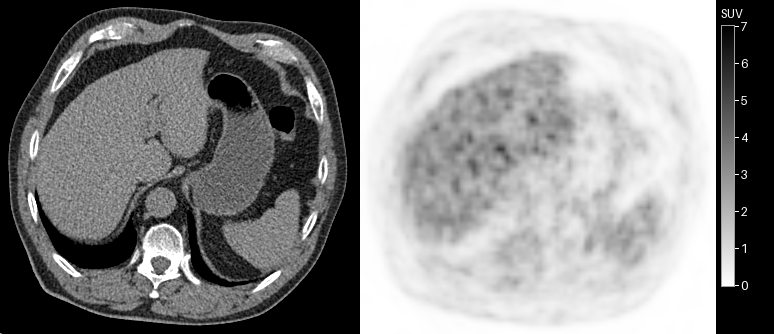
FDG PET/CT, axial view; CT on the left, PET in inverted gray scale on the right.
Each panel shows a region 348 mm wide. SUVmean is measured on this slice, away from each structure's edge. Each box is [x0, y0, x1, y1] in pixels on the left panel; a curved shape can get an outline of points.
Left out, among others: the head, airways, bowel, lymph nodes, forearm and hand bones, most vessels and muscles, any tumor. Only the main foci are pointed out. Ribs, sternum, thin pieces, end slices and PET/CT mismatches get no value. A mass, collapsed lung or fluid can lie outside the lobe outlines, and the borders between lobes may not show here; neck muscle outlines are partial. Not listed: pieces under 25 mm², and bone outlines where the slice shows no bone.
Level of the lung bases and upper abdomen.
Structures:
Liver: [36, 48, 209, 239]; SUVmean 2.7
Left lower lobe: outline 188,214 192,217 200,258 211,272 227,282 233,282 232,285 208,281 194,267
Right lower lobe: outline 40,209 53,228 74,243 109,245 124,233 130,222 135,229 135,245 130,255 118,264 79,267 57,250 40,218; SUVmean 0.9, well below the liver
Spleen: [222, 191, 298, 268]; SUVmean 2.1, below the liver
Stomach: [184, 72, 273, 214]; SUVmean 1.2, below the liver
Aorta: [145, 188, 175, 216]; SUVmean 1.6, below the liver
Inferior vena cava: [136, 168, 152, 181]
Portal and splenic vein: [147, 125, 156, 136]
Left deep back muscles: [161, 282, 224, 313]; SUVmean 0.7
Right deep back muscles: [87, 274, 149, 304]; SUVmean 0.9
Vertebrae (parts of three levels): [139, 225, 183, 273] and [137, 268, 180, 287] and [150, 291, 156, 298]; SUVmean 1.9
Right ribs: outline 76,59 77,63 63,82 51,92 52,85 61,68 67,61 and [30, 132, 38, 159] and [29, 194, 37, 221] and [132, 251, 139, 261] and [55, 255, 79, 276]
Left ribs: [308, 90, 322, 121] and [319, 159, 326, 182] and [301, 212, 316, 238] and [181, 255, 199, 283] and [252, 271, 280, 290]